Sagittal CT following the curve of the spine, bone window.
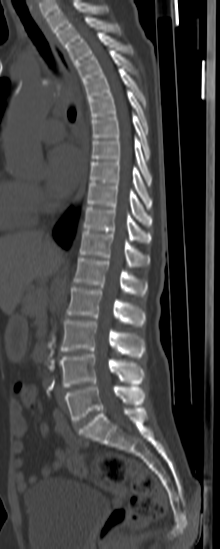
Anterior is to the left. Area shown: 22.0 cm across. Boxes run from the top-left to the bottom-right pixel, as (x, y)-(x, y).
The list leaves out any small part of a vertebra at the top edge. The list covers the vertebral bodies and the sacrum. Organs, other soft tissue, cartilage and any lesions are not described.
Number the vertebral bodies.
The vertebral bodies shown are:
C7: (40, 0)-(55, 13) (cut by the top edge)
T1: (49, 13)-(65, 28)
T2: (58, 27)-(76, 43)
T3: (68, 42)-(89, 61)
T4: (78, 59)-(100, 78)
T5: (85, 77)-(107, 95)
T6: (90, 97)-(114, 116)
T7: (93, 117)-(117, 137)
T8: (93, 141)-(119, 158)
T9: (90, 162)-(119, 182)
T10: (88, 185)-(116, 206)
T11: (85, 210)-(114, 230)
T12: (80, 232)-(111, 254)
L1: (75, 258)-(107, 284)
L2: (67, 288)-(100, 314)
L3: (63, 321)-(96, 350)
L4: (62, 354)-(95, 384)
L5: (66, 387)-(100, 419)
Sacrum and coccyx: (78, 408)-(187, 539)